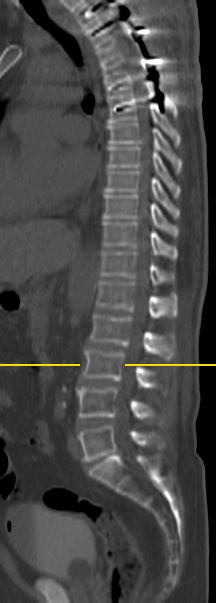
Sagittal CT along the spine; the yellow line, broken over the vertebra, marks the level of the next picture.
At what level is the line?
Level: L3.
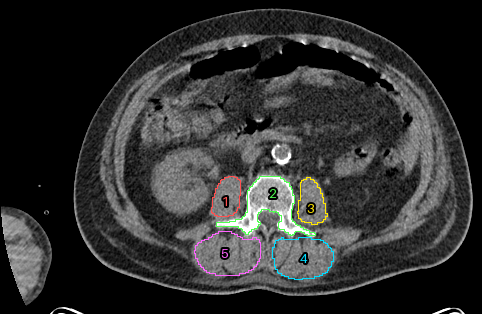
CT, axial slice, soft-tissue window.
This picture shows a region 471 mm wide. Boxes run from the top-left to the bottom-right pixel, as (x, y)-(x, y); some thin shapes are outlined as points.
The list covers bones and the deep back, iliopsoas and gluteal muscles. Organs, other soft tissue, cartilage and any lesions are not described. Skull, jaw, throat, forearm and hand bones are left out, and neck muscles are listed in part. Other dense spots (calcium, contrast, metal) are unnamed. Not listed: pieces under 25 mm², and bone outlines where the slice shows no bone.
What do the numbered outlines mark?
1: right psoas muscle
2: L3
3: left psoas muscle
4: left paraspinal muscles
5: right paraspinal muscles